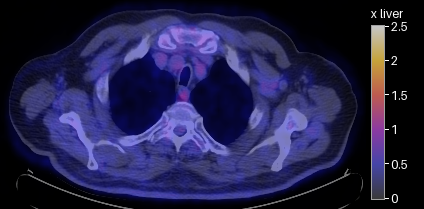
PET/CT with FDG, transverse slice; fused image.
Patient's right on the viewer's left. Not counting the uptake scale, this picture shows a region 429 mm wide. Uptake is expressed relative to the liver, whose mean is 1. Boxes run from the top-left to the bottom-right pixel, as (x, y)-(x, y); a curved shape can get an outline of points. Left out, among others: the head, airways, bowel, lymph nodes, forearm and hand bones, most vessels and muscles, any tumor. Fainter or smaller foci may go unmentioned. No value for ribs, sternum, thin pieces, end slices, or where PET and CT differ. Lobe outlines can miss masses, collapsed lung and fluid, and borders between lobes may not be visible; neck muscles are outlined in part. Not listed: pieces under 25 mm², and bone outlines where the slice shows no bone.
Chest.
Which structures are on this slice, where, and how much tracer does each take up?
Left upper lobe, (190, 61)-(250, 143), mean uptake 0.2 times the liver's. Right upper lobe, (111, 56)-(174, 133), mean uptake 0.2 times the liver's. The left deep back muscles are at (182, 142)-(203, 162), mean uptake 0.5 times the liver's. The right deep back muscles are at (148, 139)-(174, 161), mean uptake 0.4 times the liver's. The left clavicle is at (199, 39)-(218, 52). The right clavicle is at (157, 32)-(176, 48), mean uptake 0.7 times the liver's. Left scapula, outline (293, 108) (306, 117) (306, 126) (291, 132) (289, 151) (281, 167) (274, 170) (272, 165) (279, 155) (279, 145) (273, 143) (256, 147) (272, 134) (284, 121) (287, 111), mean uptake 0.5 times the liver's. Right scapula outline (70, 111) (79, 115) (90, 139) (96, 142) (101, 139) (109, 140) (121, 149) (107, 143) (93, 146) (92, 155) (96, 167) (88, 167) (88, 153) (76, 129) (60, 120) (63, 113): mean uptake 0.5 times the liver's. Sternum: (168, 27)-(212, 45). The vertebrae (parts of two levels) are at (168, 102)-(197, 117) and outline (171, 119) (192, 122) (193, 130) (206, 144) (206, 151) (191, 138) (184, 141) (177, 150) (174, 142) (166, 136) (152, 142) (152, 136). Right ribs at (124, 36)-(149, 63) and (97, 76)-(108, 102) and outline (165, 114) (164, 123) (148, 139) (130, 145) (121, 142) (124, 137) (138, 135) (148, 130) (159, 122). The left ribs are at outline (228, 48) (234, 52) (238, 65) (246, 71) (247, 83) (229, 65) (226, 58) (229, 51) and (249, 109)-(261, 128) and outline (199, 118) (204, 130) (214, 141) (225, 147) (227, 153) (217, 153) (210, 149) (197, 129) (196, 121).